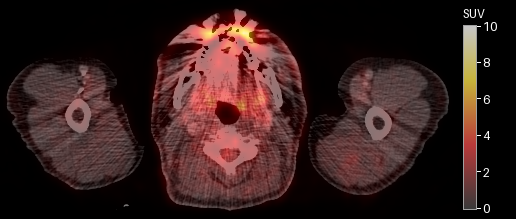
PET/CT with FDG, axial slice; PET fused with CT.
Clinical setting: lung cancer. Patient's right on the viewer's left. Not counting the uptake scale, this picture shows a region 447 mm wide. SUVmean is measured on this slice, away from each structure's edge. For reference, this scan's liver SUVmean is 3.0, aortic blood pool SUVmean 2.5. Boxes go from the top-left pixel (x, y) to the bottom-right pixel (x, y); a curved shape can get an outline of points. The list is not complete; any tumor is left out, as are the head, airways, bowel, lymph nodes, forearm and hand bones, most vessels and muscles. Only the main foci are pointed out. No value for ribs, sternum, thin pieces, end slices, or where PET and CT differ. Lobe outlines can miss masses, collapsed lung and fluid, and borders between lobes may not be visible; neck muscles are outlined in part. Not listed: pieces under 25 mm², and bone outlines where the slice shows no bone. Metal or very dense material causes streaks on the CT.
Level of the upper cervical spine.
Structures:
Left humerus: (365, 106) to (390, 140); SUVmean 0.7
Right humerus: (66, 97) to (90, 132); SUVmean 1.1
Cervical vertebrae (parts of two levels): (223, 125) to (234, 130) and (203, 131) to (258, 173); SUVmean 2.5
An area of increased uptake lies at the level of the upper neck, over 4 cm in front of the spine, near the midline, covering (199, 24) to (257, 46); peak SUV 8.2 in this picture. Focal uptake at the level of the upper neck, left of the midline, in front of the spine, at (236, 98) to (246, 110): peak SUV 5.3 in this picture. A focus of increased uptake lies at the level of the upper neck, left of the midline, in front of the spine, at (254, 92) to (264, 106); peak SUV 4.6 in this picture. Focal uptake at the level of the upper neck, right of the midline, in front of the spine, at (205, 94) to (215, 106): peak SUV 4.6 in this picture. There is a focus of increased uptake at the level of the upper neck, over 4 cm in front of the spine, near the midline (peak SUV 4.5 in this picture), at (225, 38) to (235, 52).